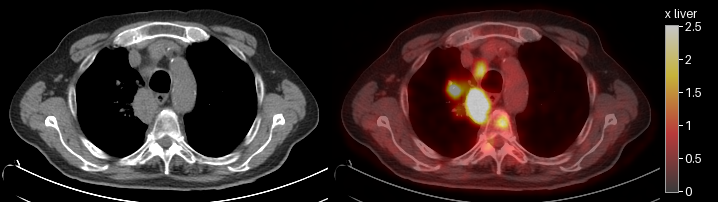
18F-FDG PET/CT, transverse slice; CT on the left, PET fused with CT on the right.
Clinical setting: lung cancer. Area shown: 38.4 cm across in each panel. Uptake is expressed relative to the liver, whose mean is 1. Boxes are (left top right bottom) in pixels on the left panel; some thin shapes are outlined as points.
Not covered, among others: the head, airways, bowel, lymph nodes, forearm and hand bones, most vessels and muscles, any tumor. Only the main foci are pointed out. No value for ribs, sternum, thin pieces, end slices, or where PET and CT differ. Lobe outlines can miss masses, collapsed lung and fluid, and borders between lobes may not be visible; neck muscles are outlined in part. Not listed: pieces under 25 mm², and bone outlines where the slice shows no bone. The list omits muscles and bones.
Chest.
Left lower lobe: (187 134 233 156). Left upper lobe (184 38 256 146): mean uptake 0.2 times the liver's. The right upper lobe is at (77 48 145 156), mean uptake 0.2 times the liver's. Aorta (170 58 196 112): mean uptake 0.6 times the liver's.
Focal uptake in the chest, right of the midline, next to the right upper lobe and the spine, at (114 82 158 124): peak over 2.5 x liver, where the scale ends. A focus of increased uptake lies in the chest, right of the midline, at (143 62 153 78); peak uptake 2.3 times the liver's mean. There is a focus of increased uptake in the spine (peak uptake 2.3 times the liver's mean), at (168 120 173 125).